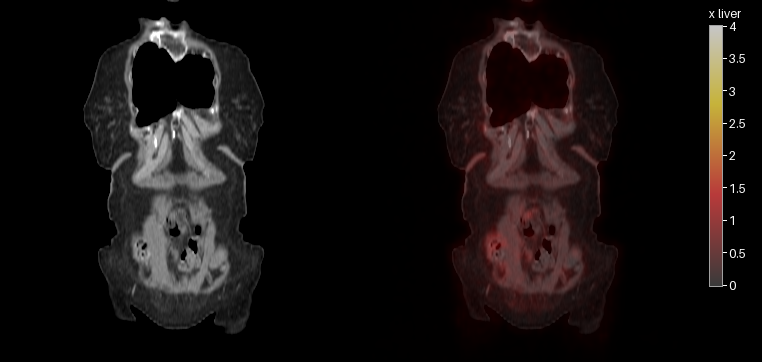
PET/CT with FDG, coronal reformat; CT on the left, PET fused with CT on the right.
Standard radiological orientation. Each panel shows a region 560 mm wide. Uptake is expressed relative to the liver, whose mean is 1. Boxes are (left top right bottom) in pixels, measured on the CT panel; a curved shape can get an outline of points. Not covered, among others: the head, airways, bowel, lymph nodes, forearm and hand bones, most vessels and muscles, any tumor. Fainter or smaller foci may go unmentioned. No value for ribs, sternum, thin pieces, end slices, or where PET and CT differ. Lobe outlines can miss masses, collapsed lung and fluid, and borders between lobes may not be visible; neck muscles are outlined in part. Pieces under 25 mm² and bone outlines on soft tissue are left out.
The plane lies in the front part of the trunk.
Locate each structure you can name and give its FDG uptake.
On this slice:
- Right middle lobe: (133 94 175 124)
- Left upper lobe: (175 56 212 105); mean uptake 0.2 times the liver's
- Right upper lobe: (133 44 174 99); mean uptake 0.2 times the liver's
- Sternum: (158 31 186 61) and (172 109 180 127)